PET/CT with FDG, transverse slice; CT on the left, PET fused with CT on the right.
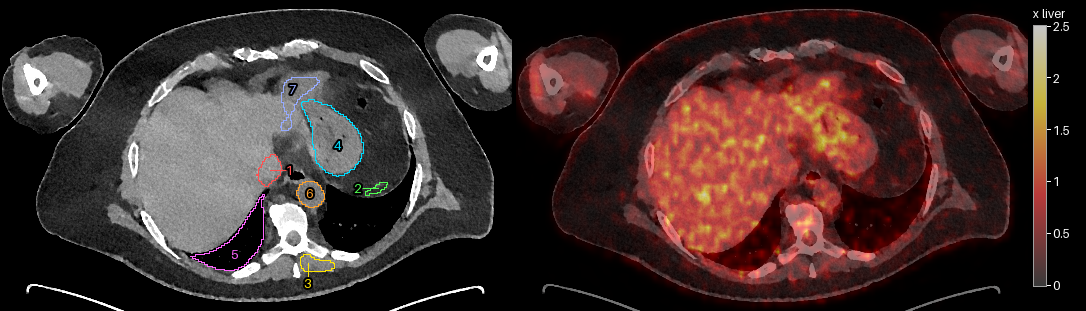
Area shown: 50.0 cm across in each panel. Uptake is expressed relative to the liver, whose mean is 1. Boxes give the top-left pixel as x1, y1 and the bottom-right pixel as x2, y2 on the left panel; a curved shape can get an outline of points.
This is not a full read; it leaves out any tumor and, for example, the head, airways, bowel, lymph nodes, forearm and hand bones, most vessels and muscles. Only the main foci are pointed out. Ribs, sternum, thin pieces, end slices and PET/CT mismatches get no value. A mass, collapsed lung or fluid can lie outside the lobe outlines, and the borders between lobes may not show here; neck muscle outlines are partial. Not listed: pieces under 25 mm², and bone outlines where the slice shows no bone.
Level of the lung bases and upper abdomen.
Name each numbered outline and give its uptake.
1: inferior vena cava, mean uptake 0.8 times the liver's
2: spleen
3: left deep back muscles, mean uptake 0.4 times the liver's
4: stomach, mean uptake 1.0 times the liver's; in or next to it: peak uptake 2.1 times the liver's mean
5: right lower lobe, mean uptake 0.4 times the liver's
6: aorta, mean uptake 0.8 times the liver's
7: right ventricle
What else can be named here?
Liver: x1=138 y1=78 x2=314 y2=252; mean uptake on this slice 1.0 times the whole liver's mean
Left lower lobe: x1=319 y1=159 x2=415 y2=252; mean uptake 0.3 times the liver's
Right deep back muscles: x1=260 y1=256 x2=291 y2=278; mean uptake 0.4 times the liver's
Left humerus: x1=477 y1=44 x2=498 y2=69; mean uptake 0.2 times the liver's
Right humerus: x1=23 y1=61 x2=46 y2=94; mean uptake 0.3 times the liver's
Sternum: x1=246 y1=48 x2=277 y2=60
Vertebrae (parts of two levels): x1=270 y1=204 x2=307 y2=238 and x1=264 y1=239 x2=324 y2=264 and x1=293 y1=267 x2=298 y2=276; mean uptake 0.8 times the liver's
Right ribs: x1=149 y1=82 x2=170 y2=105 and x1=129 y1=143 x2=137 y2=176 and outline 141,211 150,217 160,232 166,247 179,258 172,255 155,239 144,224 and x1=233 y1=254 x2=266 y2=277
Left ribs: x1=360 y1=60 x2=388 y2=82 and x1=405 y1=111 x2=414 y2=139 and x1=408 y1=165 x2=420 y2=215 and x1=324 y1=248 x2=359 y2=260